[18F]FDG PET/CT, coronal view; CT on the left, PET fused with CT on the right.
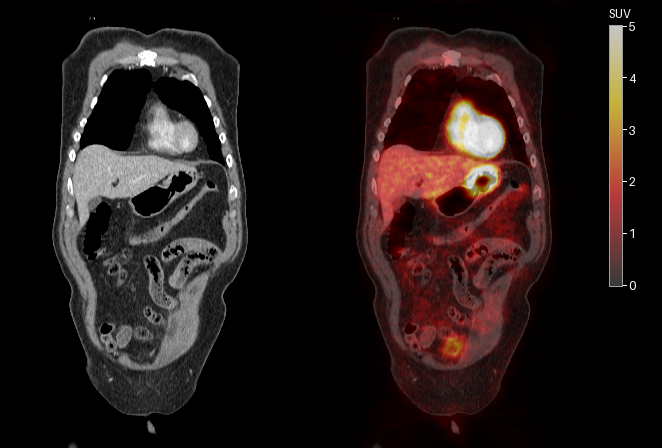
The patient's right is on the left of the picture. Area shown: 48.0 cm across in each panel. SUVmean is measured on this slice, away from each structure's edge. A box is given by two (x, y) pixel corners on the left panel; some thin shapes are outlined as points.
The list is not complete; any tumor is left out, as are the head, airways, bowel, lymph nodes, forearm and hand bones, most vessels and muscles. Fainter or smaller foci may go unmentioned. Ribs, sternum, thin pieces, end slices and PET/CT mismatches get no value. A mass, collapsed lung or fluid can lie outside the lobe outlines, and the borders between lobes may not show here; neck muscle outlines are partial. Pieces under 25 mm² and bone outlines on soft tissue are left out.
The plane lies in the front part of the trunk.
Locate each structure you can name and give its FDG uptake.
[{"structure": "gallbladder", "location": "(88, 197)-(99, 211)", "uptake": "SUVmean about 1.4, below the liver"}, {"structure": "liver", "location": "(73, 144)-(193, 226)", "uptake": "SUVmean about 2.0"}, {"structure": "right middle lobe", "location": "(80, 96)-(144, 149)", "uptake": "SUVmean about 0.5, well below the liver"}, {"structure": "left upper lobe", "location": "outline (164, 79) (165, 81) (187, 82) (200, 92) (211, 118) (214, 134) (219, 141) (219, 153) (222, 157) (222, 162) (211, 158) (204, 137) (195, 122) (181, 111) (170, 108) (159, 98) (153, 86)", "uptake": "SUVmean about 0.5, well below the liver"}, {"structure": "right upper lobe", "location": "(101, 71)-(150, 98)", "uptake": "SUVmean about 0.4, well below the liver"}, {"structure": "stomach", "location": "(129, 171)-(197, 216)", "uptake": "SUVmean about 2.0, similar to the liver"}, {"structure": "myocardium", "location": "(174, 120)-(198, 151)", "uptake": "peak over SUV 5, where the scale ends"}, {"structure": "left ventricle", "location": "(183, 131)-(192, 145)"}, {"structure": "right ventricle", "location": "(145, 105)-(180, 153)", "uptake": "over SUV 5, where the scale ends"}, {"structure": "sternum", "location": "(138, 51)-(155, 66)"}, {"structure": "right ribs", "location": "(101, 75)-(107, 85) and (92, 97)-(97, 108) and (80, 120)-(86, 126) and (74, 133)-(79, 141) and (70, 150)-(74, 160) and (68, 180)-(72, 194)"}, {"structure": "left ribs", "location": "(184, 75)-(195, 85) and (204, 97)-(209, 106) and (213, 118)-(217, 126) and (218, 133)-(224, 143) and (226, 156)-(231, 168) and (230, 187)-(236, 196)"}]